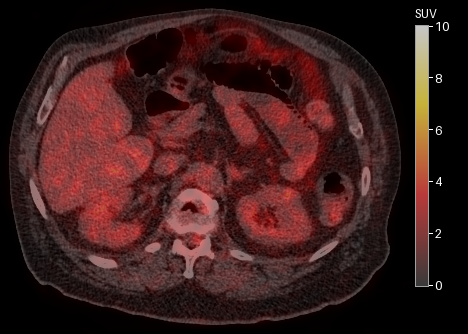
[18F]FDG PET/CT, axial view; PET fused with CT.
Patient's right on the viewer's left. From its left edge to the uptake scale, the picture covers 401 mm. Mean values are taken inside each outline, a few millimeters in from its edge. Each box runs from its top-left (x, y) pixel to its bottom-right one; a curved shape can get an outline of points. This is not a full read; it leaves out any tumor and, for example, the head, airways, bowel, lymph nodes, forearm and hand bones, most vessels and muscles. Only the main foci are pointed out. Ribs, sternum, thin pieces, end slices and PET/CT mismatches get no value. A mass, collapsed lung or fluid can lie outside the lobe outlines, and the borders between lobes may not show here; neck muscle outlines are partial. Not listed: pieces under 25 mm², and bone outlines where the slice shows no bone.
Abdominal level.
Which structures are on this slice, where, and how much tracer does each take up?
Structures:
Left adrenal gland: (231, 168) to (252, 178)
Left kidney: (236, 185) to (310, 244); SUVmean about 2.5, similar to the liver
Right kidney: (79, 188) to (139, 247); SUVmean about 2.8, above the liver
Liver: (39, 62) to (153, 213); SUVmean about 2.4
Pancreas: (174, 103) to (205, 125); SUVmean about 1.9, below the liver
Stomach: (168, 68) to (196, 102) and (222, 31) to (250, 51); SUVmean about 1.6, below the liver
Aorta: (196, 165) to (221, 188); SUVmean about 2.3, similar to the liver
Inferior vena cava: (154, 152) to (182, 174); SUVmean about 2.2, similar to the liver
Portal and splenic vein: (157, 122) to (208, 138)
Left deep back muscles: (197, 252) to (282, 296); SUVmean about 0.9
Right deep back muscles: (112, 252) to (182, 288); SUVmean about 0.9
Vertebrae (parts of two levels): outline (191, 191) (198, 191) (213, 202) (215, 210) (213, 214) (209, 213) (205, 203) (199, 198) (189, 199) (188, 201) (177, 198) and (174, 225) to (199, 231) and (199, 228) to (207, 231) and (200, 236) to (213, 258) and (171, 239) to (181, 253) and (177, 246) to (205, 278)
Right ribs: (37, 92) to (51, 122) and (29, 179) to (45, 216) and (145, 242) to (160, 251) and (88, 256) to (116, 267)
Left ribs: (354, 123) to (362, 136) and (362, 166) to (369, 193) and (311, 240) to (338, 259) and (229, 250) to (253, 259)